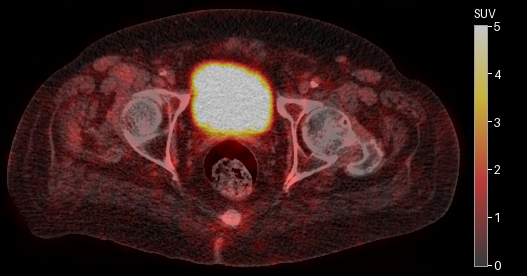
PET/CT with FDG, axial view; fused image.
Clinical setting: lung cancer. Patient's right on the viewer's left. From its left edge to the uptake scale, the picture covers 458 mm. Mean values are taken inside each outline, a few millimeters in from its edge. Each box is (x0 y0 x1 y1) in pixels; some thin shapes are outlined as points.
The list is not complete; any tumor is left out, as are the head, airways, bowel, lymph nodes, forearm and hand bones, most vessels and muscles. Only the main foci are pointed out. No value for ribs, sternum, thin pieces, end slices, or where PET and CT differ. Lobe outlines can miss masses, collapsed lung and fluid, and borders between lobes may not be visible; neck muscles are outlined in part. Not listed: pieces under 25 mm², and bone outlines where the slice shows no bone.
Pelvis.
Structures:
- Bladder: (191 62 273 133); peak above the display maximum of SUV 5
- Left femoral artery: (310 76 320 86)
- Right external iliac or femoral artery: (158 67 166 75)
- Left external iliac or femoral vein: (298 81 309 92)
- Right external iliac or femoral vein: (166 72 176 83)
- Left gluteus maximus: (255 177 405 234); mean SUV 0.4
- Right gluteus maximus: (52 166 203 232); mean SUV 0.5
- Right gluteus medius: (58 116 103 162); mean SUV 0.9
- Right gluteus minimus: (95 129 112 146)
- Left iliopsoas muscle: (331 83 360 115); mean SUV 0.7
- Right iliopsoas muscle: (109 64 156 88); mean SUV 1.0
- Left pelvic bone around the acetabulum: outline 277,95 322,104 306,119 303,117 300,126 305,129 310,143 336,155 331,165 295,180 286,191 284,181 294,165 294,141 289,121 277,109; mean SUV 0.9
- Right iliac bone and acetabulum: (126 89 189 176); mean SUV 0.7
- Coccyx or lowest sacrum: (218 209 240 226); mean SUV 1.4
- Left femur: (303 105 382 174); mean SUV 0.4
- Right femur: (120 98 161 135); mean SUV 0.4